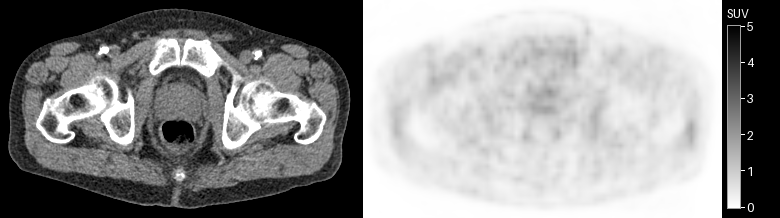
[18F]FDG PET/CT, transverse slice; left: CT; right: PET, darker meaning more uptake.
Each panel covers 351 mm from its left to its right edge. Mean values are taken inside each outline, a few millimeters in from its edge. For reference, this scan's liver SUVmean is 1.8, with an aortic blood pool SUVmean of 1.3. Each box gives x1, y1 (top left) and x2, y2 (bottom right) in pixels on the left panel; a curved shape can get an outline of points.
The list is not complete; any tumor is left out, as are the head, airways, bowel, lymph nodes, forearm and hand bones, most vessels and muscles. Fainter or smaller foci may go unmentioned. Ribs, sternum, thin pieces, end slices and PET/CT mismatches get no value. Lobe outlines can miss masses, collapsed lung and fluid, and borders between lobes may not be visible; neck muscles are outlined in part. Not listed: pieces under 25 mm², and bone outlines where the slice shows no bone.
The slice passes through the pelvis.
Left femoral artery at x1=254 y1=50 x2=261 y2=58. Right femoral artery: x1=100 y1=47 x2=107 y2=52. Left femoral vein at x1=239 y1=50 x2=252 y2=63. Right femoral vein at x1=110 y1=46 x2=118 y2=54. Left gluteus maximus x1=197 y1=146 x2=327 y2=186: SUVmean 0.5. Right gluteus maximus, x1=33 y1=143 x2=161 y2=183, SUVmean 0.5. Left iliopsoas, x1=263 y1=55 x2=298 y2=88, SUVmean 0.8. Right iliopsoas, x1=65 y1=55 x2=96 y2=78, SUVmean 0.9. Left acetabulum and ischium x1=223 y1=74 x2=260 y2=148: SUVmean 1.0. The left pubic bone is at x1=181 y1=40 x2=220 y2=76, SUVmean 1.3. Right acetabulum and ischium, x1=102 y1=94 x2=133 y2=145, SUVmean 0.9. Right pubic bone x1=149 y1=40 x2=179 y2=74: SUVmean 1.2. Coccyx or lowest sacrum: x1=175 y1=169 x2=183 y2=179. Left femur, x1=240 y1=79 x2=325 y2=143, SUVmean 0.4. Right femur x1=36 y1=75 x2=118 y2=143: SUVmean 0.5.